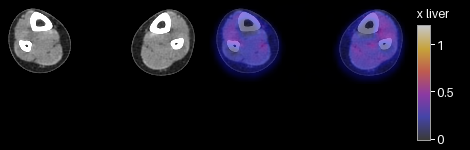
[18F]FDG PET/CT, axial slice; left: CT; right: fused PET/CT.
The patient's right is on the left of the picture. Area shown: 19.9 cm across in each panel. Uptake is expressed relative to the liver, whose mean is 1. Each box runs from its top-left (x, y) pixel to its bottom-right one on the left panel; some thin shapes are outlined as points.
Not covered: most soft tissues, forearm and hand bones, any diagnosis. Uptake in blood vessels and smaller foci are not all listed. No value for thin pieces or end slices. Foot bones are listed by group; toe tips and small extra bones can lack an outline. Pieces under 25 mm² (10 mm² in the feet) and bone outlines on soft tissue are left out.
Lower legs.
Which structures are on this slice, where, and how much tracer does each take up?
Left fibula: (171, 38) to (183, 49). Right fibula: (19, 40) to (31, 51). The left tibia is at (150, 12) to (170, 34), mean uptake 0.1 times the liver's. Right tibia, (30, 12) to (51, 31), mean uptake 0.1 times the liver's.